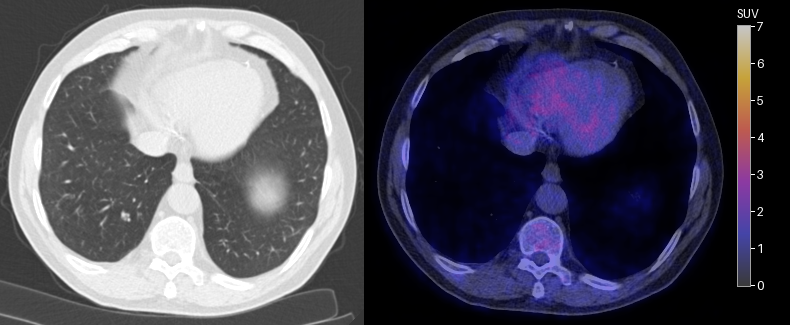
18F-FDG PET/CT, transverse slice (lung window); CT on the left, PET fused with CT on the right.
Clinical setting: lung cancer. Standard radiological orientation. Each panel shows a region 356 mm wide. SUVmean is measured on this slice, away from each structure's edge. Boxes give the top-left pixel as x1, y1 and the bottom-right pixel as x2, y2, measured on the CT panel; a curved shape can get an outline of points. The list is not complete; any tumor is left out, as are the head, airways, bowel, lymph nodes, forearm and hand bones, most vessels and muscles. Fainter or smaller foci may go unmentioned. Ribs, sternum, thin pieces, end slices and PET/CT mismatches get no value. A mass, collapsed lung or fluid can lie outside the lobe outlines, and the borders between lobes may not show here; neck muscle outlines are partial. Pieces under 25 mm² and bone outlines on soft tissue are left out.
Chest.
On this slice:
- Left lower lobe: x1=191 y1=126 x2=327 y2=277; SUVmean about 0.2
- Right lower lobe: x1=38 y1=92 x2=176 y2=262; SUVmean about 0.3
- Right middle lobe: x1=49 y1=46 x2=139 y2=108; SUVmean about 0.2
- Left upper lobe: outline 231,43 264,50 304,81 316,98 322,125 289,126 265,136 255,136 258,124 278,103 277,87 262,57; SUVmean about 0.2
- Myocardium: x1=192 y1=69 x2=265 y2=156; SUVmean about 1.4
- Right atrium: x1=148 y1=107 x2=174 y2=134
- Left ventricle: x1=215 y1=78 x2=256 y2=137
- Right ventricle: x1=163 y1=61 x2=242 y2=126; SUVmean about 1.8
- Aorta: x1=168 y1=184 x2=200 y2=213; SUVmean about 1.1
- Inferior vena cava: x1=137 y1=132 x2=167 y2=154; SUVmean about 1.4
- Left deep back muscles: x1=177 y1=278 x2=230 y2=303; SUVmean about 1.0
- Right deep back muscles: x1=100 y1=269 x2=164 y2=294; SUVmean about 0.9
- Vertebrae (parts of two levels): x1=149 y1=217 x2=202 y2=285 and x1=165 y1=281 x2=174 y2=296; SUVmean about 1.6
- Right ribs: x1=44 y1=77 x2=59 y2=106 and x1=35 y1=140 x2=40 y2=168 and x1=34 y1=192 x2=48 y2=230 and x1=68 y1=255 x2=107 y2=273
- Left ribs: x1=320 y1=101 x2=330 y2=136 and x1=322 y1=167 x2=330 y2=199 and x1=280 y1=231 x2=311 y2=273 and x1=212 y1=274 x2=250 y2=288